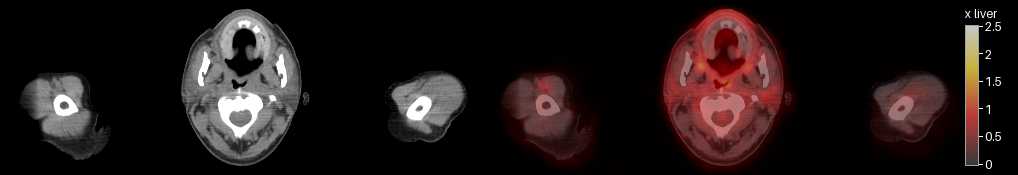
FDG PET/CT, axial view; left: CT; right: fused PET/CT.
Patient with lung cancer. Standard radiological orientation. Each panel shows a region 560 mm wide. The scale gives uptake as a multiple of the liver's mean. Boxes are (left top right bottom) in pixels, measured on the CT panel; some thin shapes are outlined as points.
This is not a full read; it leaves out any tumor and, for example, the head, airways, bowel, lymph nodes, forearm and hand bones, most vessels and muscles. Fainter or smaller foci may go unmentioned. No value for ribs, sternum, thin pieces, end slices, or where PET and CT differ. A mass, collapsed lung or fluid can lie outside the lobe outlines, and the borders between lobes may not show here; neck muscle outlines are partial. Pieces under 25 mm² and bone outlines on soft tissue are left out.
Level of the upper cervical spine.
Left humerus, (407 95 431 118), mean uptake 0.3 times the liver's. Right humerus (53 94 76 114): mean uptake 0.3 times the liver's. The cervical vertebrae (parts of two levels) are at (247 94 261 111) and (269 96 274 100) and outline 238,97 246,99 247,106 256,112 254,120 240,136 236,136 224,121 220,110 226,101 233,101 and (218 98 225 107).